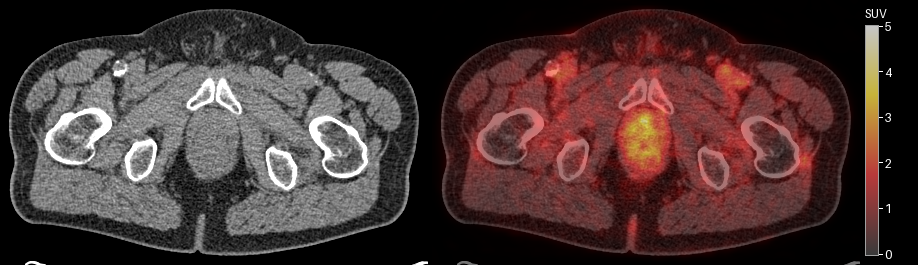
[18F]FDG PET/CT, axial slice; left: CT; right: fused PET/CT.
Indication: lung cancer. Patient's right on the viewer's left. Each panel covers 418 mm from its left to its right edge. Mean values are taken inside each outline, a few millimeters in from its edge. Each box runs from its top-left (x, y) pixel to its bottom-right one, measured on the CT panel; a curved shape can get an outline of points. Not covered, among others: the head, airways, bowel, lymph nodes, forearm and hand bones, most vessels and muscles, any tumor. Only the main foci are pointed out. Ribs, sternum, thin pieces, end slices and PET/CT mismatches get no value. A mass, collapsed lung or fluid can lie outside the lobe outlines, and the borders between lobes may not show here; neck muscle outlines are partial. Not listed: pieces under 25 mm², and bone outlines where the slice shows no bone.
Pelvic level.
Anatomy and uptake:
- Left gluteus maximus: (229, 178) to (375, 234); mean SUV 0.7
- Right gluteus maximus: (38, 166) to (178, 228); mean SUV 0.6
- Left iliopsoas muscle: (318, 89) to (340, 112); mean SUV 0.9
- Right iliopsoas muscle: (86, 76) to (112, 103); mean SUV 0.9
- Left ischium: (266, 147) to (297, 189); mean SUV 0.7
- Left pubis: (216, 78) to (240, 115); mean SUV 1.5
- Right ischium: (124, 139) to (155, 180); mean SUV 0.9
- Right pubis: (187, 78) to (214, 111); mean SUV 1.2
- Left femur: (308, 115) to (367, 177); mean SUV 0.6
- Right femur: (45, 107) to (112, 164); mean SUV 0.7